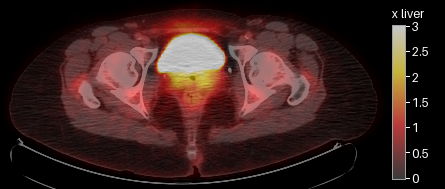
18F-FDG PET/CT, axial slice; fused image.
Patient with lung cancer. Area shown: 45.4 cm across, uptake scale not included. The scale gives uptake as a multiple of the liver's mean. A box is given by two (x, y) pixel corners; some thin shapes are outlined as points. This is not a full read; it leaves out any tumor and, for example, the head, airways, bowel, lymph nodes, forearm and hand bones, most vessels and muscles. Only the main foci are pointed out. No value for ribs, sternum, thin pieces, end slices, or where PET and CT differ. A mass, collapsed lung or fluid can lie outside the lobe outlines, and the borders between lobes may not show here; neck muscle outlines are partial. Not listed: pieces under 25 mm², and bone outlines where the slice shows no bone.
Pelvis.
| Structure | Location | Uptake |
|---|---|---|
| urinary bladder | (157, 36)-(222, 70) | peak above 3 times the liver's mean, the top of the scale |
| left femoral artery | (245, 32)-(251, 38) | - |
| right external iliac or femoral artery | (135, 33)-(141, 39) | - |
| left femoral vein | (238, 36)-(245, 44) | - |
| right external iliac or femoral vein | (141, 36)-(149, 45) | - |
| left gluteus maximus | outline (317, 95) (320, 99) (312, 116) (299, 125) (238, 141) (217, 142) (213, 138) (215, 129) (231, 128) (254, 117) (297, 107) | mean uptake 0.3 times the liver's |
| right gluteus maximus | (67, 101)-(171, 145) | mean uptake 0.3 times the liver's |
| right gluteus medius | (64, 66)-(80, 98) | mean uptake 0.7 times the liver's |
| left iliopsoas | (255, 31)-(279, 49) | mean uptake 0.3 times the liver's |
| right iliopsoas | (107, 31)-(133, 47) | mean uptake 0.3 times the liver's |
| left hip bone around the acetabulum | outline (247, 45) (255, 48) (256, 53) (251, 61) (245, 63) (245, 71) (257, 84) (269, 87) (273, 92) (242, 115) (240, 111) (244, 104) (245, 88) (239, 64) (231, 55) (229, 47) | mean uptake 0.7 times the liver's |
| right hip bone around the acetabulum | outline (136, 47) (156, 49) (142, 85) (142, 102) (146, 112) (144, 116) (112, 92) (115, 88) (125, 87) (133, 81) (139, 65) (136, 61) (133, 63) (130, 51) | mean uptake 0.7 times the liver's |
| coccyx or lowest sacrum | (188, 150)-(195, 156) | - |
| left femur | (249, 52)-(308, 104) | mean uptake 0.5 times the liver's |
| right femur | (95, 52)-(137, 89) and (79, 81)-(98, 107) | mean uptake 0.5 times the liver's |
On PET there is increased uptake at (157, 33)-(224, 84), in or next to the urinary bladder (peak above 3 times the liver's mean, the top of the scale).